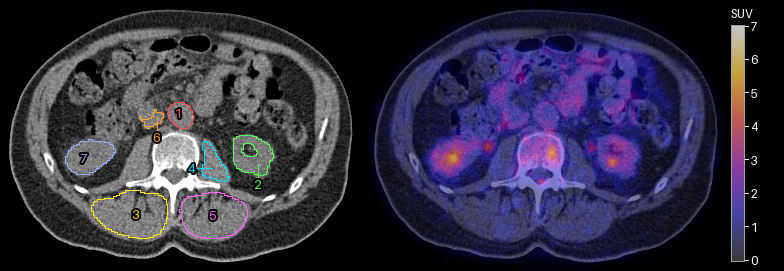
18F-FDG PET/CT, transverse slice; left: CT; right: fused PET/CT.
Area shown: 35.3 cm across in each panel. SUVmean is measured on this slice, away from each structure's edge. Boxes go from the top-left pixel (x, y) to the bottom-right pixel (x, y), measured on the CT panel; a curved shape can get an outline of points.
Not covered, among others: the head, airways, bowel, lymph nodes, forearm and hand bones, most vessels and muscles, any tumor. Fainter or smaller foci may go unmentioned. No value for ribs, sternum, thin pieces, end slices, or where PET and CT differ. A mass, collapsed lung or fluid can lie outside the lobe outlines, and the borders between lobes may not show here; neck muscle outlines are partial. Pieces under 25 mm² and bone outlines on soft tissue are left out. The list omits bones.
The slice passes through the abdomen.
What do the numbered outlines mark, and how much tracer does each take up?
1: aorta, mean SUV 1.8
2: left kidney, mean SUV 2.5
3: right paraspinal muscles, mean SUV 0.8
4: left psoas muscle, mean SUV 0.9
5: left paraspinal muscles, mean SUV 0.8
6: IVC
7: right kidney, mean SUV 3.1
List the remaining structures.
Right psoas muscle: (125, 138) to (149, 177); mean SUV 0.9
Increased uptake in or close to the right kidney lies at (82, 153) to (92, 162); SUV up to 5.4 here.